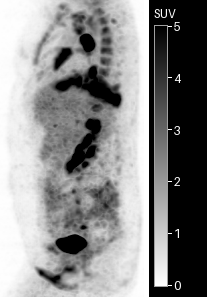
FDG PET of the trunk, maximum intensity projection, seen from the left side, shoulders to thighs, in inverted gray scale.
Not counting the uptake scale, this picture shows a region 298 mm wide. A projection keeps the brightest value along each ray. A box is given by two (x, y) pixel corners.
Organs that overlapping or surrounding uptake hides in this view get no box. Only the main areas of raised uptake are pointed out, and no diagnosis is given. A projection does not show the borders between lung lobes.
| Structure | Location | Uptake |
|---|---|---|
| liver | (30, 82)-(116, 159) | projected value about SUV 2.5 |
| urinary bladder | (47, 230)-(89, 257) | peak above SUV 5, the top of the scale |
| kidney region | (59, 115)-(109, 182) | peak above SUV 5, the top of the scale |
Increased uptake at the level of the chest covers (70, 13)-(96, 57) (peak above SUV 5, the top of the scale). There is a focus of increased uptake at the level of the abdomen (peak above SUV 5, the top of the scale), at (84, 119)-(93, 129). An area of increased uptake lies at the level of the chest, covering (54, 64)-(121, 107); peak above SUV 5, the top of the scale. A focus of increased uptake lies at the level of the chest, at (52, 46)-(73, 71); peak above SUV 5, the top of the scale. There is a focus of increased uptake at the level of the region below the hip bones (peak above SUV 5, the top of the scale), at (38, 269)-(60, 284).
Further areas of uptake project over the abdomen or pelvis at (63, 266)-(73, 272) and (79, 225)-(86, 230); highest among them: peak above SUV 5, the top of the scale.